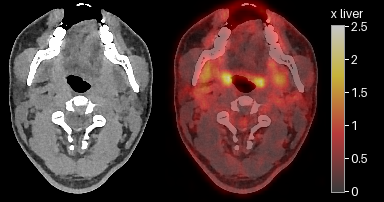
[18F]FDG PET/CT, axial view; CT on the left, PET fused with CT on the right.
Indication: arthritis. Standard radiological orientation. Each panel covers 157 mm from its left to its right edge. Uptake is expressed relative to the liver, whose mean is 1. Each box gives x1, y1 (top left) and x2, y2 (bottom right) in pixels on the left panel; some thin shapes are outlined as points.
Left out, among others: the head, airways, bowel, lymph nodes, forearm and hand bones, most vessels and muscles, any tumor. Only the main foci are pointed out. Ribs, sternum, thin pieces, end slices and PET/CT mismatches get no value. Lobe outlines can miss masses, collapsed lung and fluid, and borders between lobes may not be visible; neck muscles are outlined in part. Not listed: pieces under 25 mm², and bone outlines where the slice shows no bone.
Level of the upper cervical spine.
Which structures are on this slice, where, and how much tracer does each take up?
Cervical vertebrae (parts of two levels): x1=75 y1=96 x2=86 y2=103 and x1=52 y1=99 x2=75 y2=121 and x1=84 y1=101 x2=104 y2=124 and x1=56 y1=121 x2=66 y2=127 and x1=95 y1=122 x2=101 y2=126
There is a focus of increased uptake at the level of the upper neck, right of the midline, in front of the spine (peak uptake 2.2 times the liver's mean), at x1=56 y1=73 x2=66 y2=84. Focal uptake at the level of the upper neck, left of the midline, in front of the spine, at x1=88 y1=78 x2=98 y2=86: peak uptake 2.1 times the liver's mean. Focal uptake at the level of the upper neck, right of the midline, in front of the spine, at x1=38 y1=67 x2=44 y2=78: peak uptake 1.5 times the liver's mean.